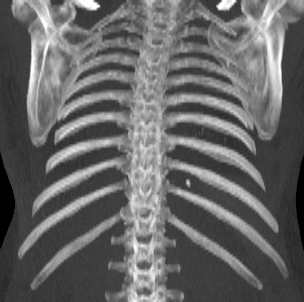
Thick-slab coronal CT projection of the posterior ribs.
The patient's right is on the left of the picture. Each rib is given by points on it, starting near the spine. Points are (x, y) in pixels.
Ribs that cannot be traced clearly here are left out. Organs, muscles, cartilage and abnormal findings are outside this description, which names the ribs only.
Right rib 1: (132, 7)
Left rib 1: (191, 6)
Right rib 2: (132, 16) (110, 20)
Left rib 2: (190, 15)
Right rib 3: (131, 27) (110, 30)
Left rib 3: (188, 31)
Right rib 4: (128, 44) (107, 44)
Left rib 4: (186, 46) (206, 49)
Right rib 5: (125, 59) (104, 59) (83, 70)
Left rib 5: (183, 61) (203, 64) (223, 72)
Right rib 6: (122, 75) (101, 76) (79, 85)
Left rib 6: (180, 80) (201, 80) (220, 86)
Right rib 7: (120, 95) (99, 96) (77, 104)
Left rib 7: (178, 98) (199, 98) (219, 104)
Right rib 8: (118, 117) (97, 117) (77, 125)
Left rib 8: (177, 118) (197, 118) (218, 125)
Right rib 9: (118, 140) (97, 144) (76, 150)
Left rib 9: (176, 140) (197, 145) (218, 153)
Right rib 10: (117, 162) (97, 168) (76, 178)
Left rib 10: (176, 164) (196, 171) (217, 180)
Right rib 11: (117, 186) (96, 194) (75, 205)
Left rib 11: (175, 190) (196, 199) (216, 209)
Right rib 12: (116, 219) (94, 232) (74, 246)
Left rib 12: (174, 220) (194, 235) (215, 248)